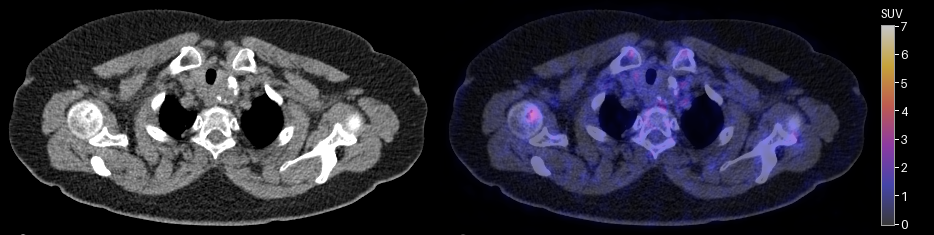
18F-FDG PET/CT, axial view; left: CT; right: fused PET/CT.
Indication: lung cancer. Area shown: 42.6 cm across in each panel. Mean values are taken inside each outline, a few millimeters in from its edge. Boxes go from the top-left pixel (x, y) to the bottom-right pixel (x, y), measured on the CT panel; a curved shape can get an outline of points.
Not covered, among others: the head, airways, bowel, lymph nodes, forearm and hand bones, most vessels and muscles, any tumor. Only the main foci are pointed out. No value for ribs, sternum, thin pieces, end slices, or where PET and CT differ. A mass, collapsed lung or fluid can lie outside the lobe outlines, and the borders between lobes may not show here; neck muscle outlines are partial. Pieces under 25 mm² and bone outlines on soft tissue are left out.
The slice passes through the thoracic inlet.
[{"structure": "left upper lobe", "location": "(243, 96) to (280, 145)", "uptake": "SUVmean 0.2"}, {"structure": "right upper lobe", "location": "(162, 99) to (193, 135)"}, {"structure": "left thyroid lobe", "location": "(216, 68) to (228, 81)"}, {"structure": "right thyroid lobe", "location": "(194, 65) to (210, 85)"}, {"structure": "left deep back muscles", "location": "(220, 149) to (247, 172)", "uptake": "SUVmean 0.6"}, {"structure": "right deep back muscles", "location": "(182, 146) to (210, 169)", "uptake": "SUVmean 0.6"}, {"structure": "left clavicle", "location": "(232, 49) to (257, 71)", "uptake": "SUVmean 1.5"}, {"structure": "right clavicle", "location": "(167, 47) to (201, 73)", "uptake": "SUVmean 1.4"}, {"structure": "left humerus", "location": "(341, 113) to (361, 133)"}, {"structure": "right humerus", "location": "(67, 101) to (103, 140)", "uptake": "SUVmean 1.4"}, {"structure": "left scapula", "location": "outline (337, 123) (353, 131) (356, 140) (335, 149) (336, 164) (324, 181) (317, 182) (320, 160) (313, 156) (303, 157) (318, 141) (327, 137)", "uptake": "SUVmean 1.0"}, {"structure": "right scapula", "location": "(87, 125) to (126, 147) and (90, 156) to (109, 175)", "uptake": "SUVmean 0.8"}, {"structure": "vertebrae (parts of two levels)", "location": "(202, 106) to (230, 116) and (191, 117) to (235, 156)"}, {"structure": "right ribs", "location": "(153, 94) to (164, 110) and (193, 117) to (200, 129) and (148, 126) to (167, 141)"}, {"structure": "left ribs", "location": "(265, 86) to (280, 102) and (232, 120) to (238, 130) and (279, 128) to (292, 144)"}]